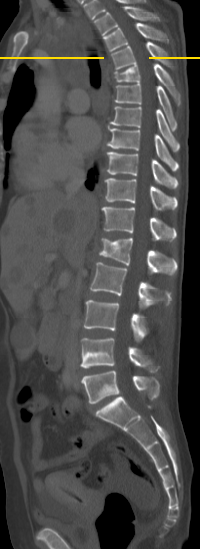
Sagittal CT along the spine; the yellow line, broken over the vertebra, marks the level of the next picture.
Level: T5.
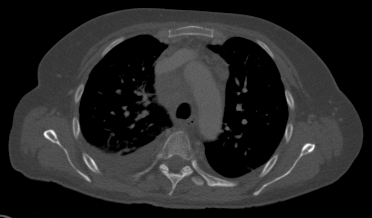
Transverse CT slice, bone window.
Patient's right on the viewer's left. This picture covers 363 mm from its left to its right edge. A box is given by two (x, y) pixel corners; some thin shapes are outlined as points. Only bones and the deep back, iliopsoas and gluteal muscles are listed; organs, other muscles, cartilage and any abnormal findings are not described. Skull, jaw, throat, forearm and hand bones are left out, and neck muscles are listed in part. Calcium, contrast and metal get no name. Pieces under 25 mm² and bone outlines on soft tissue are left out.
T5 vertebra at (160, 130)-(191, 160) and (160, 169)-(193, 192). The part of T6 is at (181, 166)-(190, 171) and (194, 178)-(202, 183) and (160, 164)-(167, 169). The left 2nd rib is at (257, 39)-(272, 57). Left 3rd rib at (285, 90)-(293, 107). Left 4th rib: (285, 124)-(292, 141). Left 5th rib at (260, 155)-(276, 175). Left 6th rib: outline (195, 157) (198, 167) (206, 174) (236, 184) (233, 186) (210, 185) (192, 166) (192, 160). Right 2nd rib: (102, 38)-(123, 55). Right 3rd rib: (74, 84)-(82, 101). Right 4th rib at (73, 118)-(79, 137). Right 5th rib: (83, 153)-(98, 172). Sternum at (168, 25)-(213, 37). Left scapula at outline (305, 143) (312, 143) (314, 145) (313, 150) (303, 155) (286, 175) (271, 182) (257, 194) (254, 194) (264, 184) (285, 173) (298, 157). Right scapula at outline (48, 129) (55, 131) (74, 166) (90, 180) (87, 180) (71, 165) (60, 146) (44, 136) (44, 131). Left deep back muscles at (179, 179)-(207, 197). Right deep back muscles: (140, 176)-(169, 192).